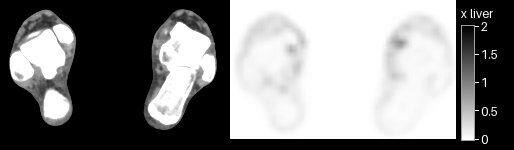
18F-FDG PET/CT, transverse slice; CT on the left, PET in inverted gray scale on the right.
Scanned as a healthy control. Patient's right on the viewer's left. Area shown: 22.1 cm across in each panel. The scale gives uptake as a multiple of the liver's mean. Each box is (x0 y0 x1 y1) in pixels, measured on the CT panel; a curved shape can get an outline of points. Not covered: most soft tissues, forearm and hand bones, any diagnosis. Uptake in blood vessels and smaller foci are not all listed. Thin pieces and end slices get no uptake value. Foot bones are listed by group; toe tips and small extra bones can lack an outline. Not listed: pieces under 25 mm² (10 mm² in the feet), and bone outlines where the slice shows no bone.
Ankle or foot level.
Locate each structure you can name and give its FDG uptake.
On this slice:
- Left fibula: (199 53 214 80); mean uptake 0.1 times the liver's
- Right fibula: (10 51 34 80); mean uptake 0.1 times the liver's
- Right tibia: (52 24 72 46); mean uptake 0.2 times the liver's
- Left tarsal bones: (148 23 208 124); mean uptake 0.1 times the liver's
- Right tarsal bones: (20 28 64 78) and (44 89 68 118); mean uptake 0.1 times the liver's